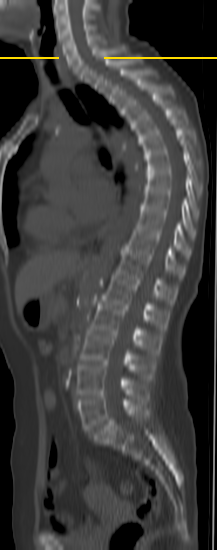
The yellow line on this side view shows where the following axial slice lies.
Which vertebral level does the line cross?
The line runs through the body of C6.
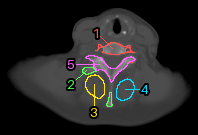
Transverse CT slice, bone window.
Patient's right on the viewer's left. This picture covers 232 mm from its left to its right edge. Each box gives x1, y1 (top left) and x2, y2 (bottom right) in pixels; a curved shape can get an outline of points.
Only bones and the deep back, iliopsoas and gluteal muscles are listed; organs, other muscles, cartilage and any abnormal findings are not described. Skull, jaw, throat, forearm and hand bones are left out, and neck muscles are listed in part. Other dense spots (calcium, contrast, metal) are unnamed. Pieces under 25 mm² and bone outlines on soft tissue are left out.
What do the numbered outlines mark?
1: C6
2: T1
3: right paraspinal muscles
4: left paraspinal muscles
5: C7